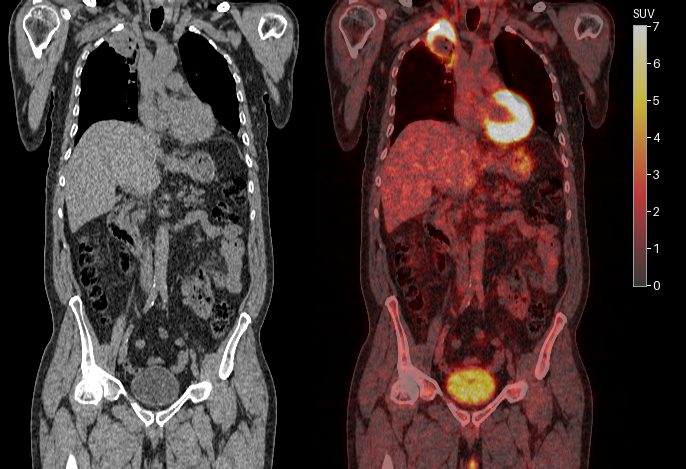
[18F]FDG PET/CT, coronal view; left: CT; right: fused PET/CT.
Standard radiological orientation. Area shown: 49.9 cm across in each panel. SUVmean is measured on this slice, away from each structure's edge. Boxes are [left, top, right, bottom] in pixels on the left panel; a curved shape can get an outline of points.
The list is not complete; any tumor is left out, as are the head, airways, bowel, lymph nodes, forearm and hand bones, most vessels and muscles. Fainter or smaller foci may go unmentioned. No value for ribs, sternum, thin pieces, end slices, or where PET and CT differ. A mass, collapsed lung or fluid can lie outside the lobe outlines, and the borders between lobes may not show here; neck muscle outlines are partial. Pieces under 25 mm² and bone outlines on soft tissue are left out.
The plane lies in the middle of the trunk.
| Structure | Location | Uptake |
|---|---|---|
| urinary bladder | [130, 366, 178, 404] | peak SUV 6.7 in this picture |
| liver | [65, 120, 163, 232] | SUVmean about 2.0 |
| right lower lobe | [76, 122, 93, 142] and [124, 120, 128, 121] | - |
| right middle lobe | [77, 88, 135, 127] | SUVmean about 0.5, well below the liver |
| left upper lobe | [179, 32, 238, 134] | SUVmean about 0.4, well below the liver |
| right upper lobe | [80, 43, 135, 91] | SUVmean about 0.5, well below the liver |
| pancreas | [183, 186, 203, 205] and [131, 210, 144, 230] | SUVmean about 1.5, below the liver |
| stomach | [168, 152, 215, 183] | SUVmean about 2.3, above the liver |
| left thyroid lobe | [165, 0, 173, 22] | SUVmean about 1.4, below the liver |
| right thyroid lobe | [143, 0, 150, 10] | - |
| myocardium | outline 186,98 203,101 211,109 215,118 215,130 211,136 201,142 181,142 171,132 171,122 179,133 188,137 199,135 208,128 208,118 204,111 196,104 181,102 182,99 | over SUV 7, where the scale ends |
| left atrium | [169, 113, 171, 117] | - |
| right atrium | [138, 98, 167, 130] | SUVmean about 1.5, below the liver |
| left ventricle | [169, 103, 208, 136] | SUVmean about 6.3, well above the liver |
| aorta | [152, 51, 176, 108] and [154, 223, 168, 284] | SUVmean about 1.4, below the liver |
| left common iliac artery | [159, 283, 168, 303] | SUVmean about 1.8, similar to the liver |
| left external iliac artery | [190, 349, 195, 361] | - |
| right iliac artery | [143, 285, 158, 312] and outline 129,325 132,325 132,327 128,339 126,340 126,346 125,348 122,348 120,352 122,338 124,337 124,334 126,333 | SUVmean about 1.4, below the liver |
| left external iliac vein | [190, 362, 198, 376] | - |
| right external iliac vein | [117, 349, 126, 363] | - |
| inferior vena cava | [140, 236, 151, 292] and [144, 126, 159, 145] | SUVmean about 1.5, below the liver |
| portal and splenic vein | [176, 189, 184, 198] and [131, 189, 134, 192] and [126, 188, 129, 190] | - |
| pulmonary artery | [164, 73, 182, 89] | SUVmean about 1.9, similar to the liver |
| left gluteus medius | [241, 332, 262, 393] | SUVmean about 0.7 |
| right gluteus medius | [43, 310, 71, 397] | SUVmean about 0.8 |
| left gluteus minimus | [235, 338, 248, 397] | SUVmean about 0.8 |
| right gluteus minimus | [66, 321, 79, 378] | SUVmean about 0.9 |
| left iliopsoas | outline 235,323 234,331 218,362 215,374 205,378 200,376 200,360 208,353 211,353 225,339 and [210, 398, 234, 429] | SUVmean about 0.9 |
| right iliopsoas | [84, 317, 123, 370] and [77, 409, 93, 429] | SUVmean about 0.8 |
| left acetabulum and pubic bone | outline 202,381 209,381 210,383 207,397 196,402 186,399 160,427 155,421 158,411 168,409 172,403 182,397 188,386 | SUVmean about 1.7 |
| left ilium | outline 242,311 245,311 248,315 249,322 236,341 234,354 232,355 231,370 228,376 220,378 219,366 | SUVmean about 1.8 |
| right ilium, acetabulum and superior pubic ramus | outline 75,295 78,295 81,300 81,316 91,341 95,365 117,379 123,386 123,391 126,392 126,395 122,395 117,399 107,399 104,397 99,385 93,380 86,380 82,376 82,338 80,337 80,328 77,324 76,315 69,305 70,298 | SUVmean about 1.6 |
| right pubic bone | [131, 403, 153, 425] | SUVmean about 1.9 |
| left clavicle | [218, 2, 228, 10] | - |
| right clavicle | [83, 0, 95, 7] | - |
| right femur | [74, 379, 101, 404] and [66, 454, 76, 468] | SUVmean about 1.1 |
| left humerus | [258, 11, 285, 38] | SUVmean about 0.5 |
| right humerus | [23, 6, 59, 57] | SUVmean about 0.6 |
| right scapula | [60, 9, 69, 20] and [33, 0, 44, 5] | SUVmean about 1.1 |
| right ribs | [112, 24, 121, 31] and [94, 39, 102, 46] and [82, 53, 88, 59] and [76, 68, 81, 76] and [75, 86, 79, 95] and [73, 105, 78, 115] and [70, 124, 76, 136] and [65, 148, 70, 158] and [60, 174, 64, 185] and [58, 208, 61, 217] | - |
| left ribs | [190, 26, 199, 33] and [209, 39, 215, 48] and [224, 54, 231, 63] and [232, 73, 239, 82] and [236, 92, 242, 100] and [239, 113, 243, 123] and [243, 133, 248, 145] and [246, 156, 250, 166] and [249, 180, 252, 190] and [250, 210, 254, 218] | - |
Increased uptake in the chest, right of the midline, next to the right upper lobe covers [108, 15, 140, 67] (peak over SUV 7, where the scale ends). Focal uptake in the region below the hip bones, near the midline, at [154, 461, 157, 468]: peak SUV 5.2 in this picture.